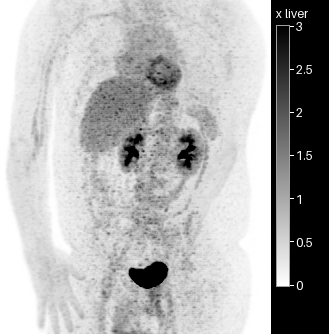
MIP of an FDG PET scan, left anterior oblique view, rotated 25°, shoulders to thighs, in inverted gray scale.
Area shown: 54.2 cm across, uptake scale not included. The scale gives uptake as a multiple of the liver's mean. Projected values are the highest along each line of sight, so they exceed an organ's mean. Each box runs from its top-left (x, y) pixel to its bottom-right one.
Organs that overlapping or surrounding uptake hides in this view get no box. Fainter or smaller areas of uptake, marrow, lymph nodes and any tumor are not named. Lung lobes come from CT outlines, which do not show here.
From top to bottom:
Heart: (112, 48) to (183, 96); peak above 3 times the liver's mean, the top of the scale
Liver: (80, 73) to (170, 154); projected value about 1.4 x the liver's mean
Spleen: (182, 93) to (218, 137); projected value about 0.9 x the liver's mean
Left kidney: (172, 120) to (208, 177); peak above 3 times the liver's mean, the top of the scale
Right kidney: (116, 117) to (150, 173); peak above 3 times the liver's mean, the top of the scale
Urinary bladder: (127, 260) to (169, 290); peak above 3 times the liver's mean, the top of the scale